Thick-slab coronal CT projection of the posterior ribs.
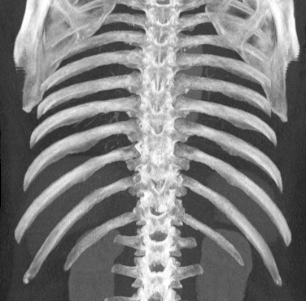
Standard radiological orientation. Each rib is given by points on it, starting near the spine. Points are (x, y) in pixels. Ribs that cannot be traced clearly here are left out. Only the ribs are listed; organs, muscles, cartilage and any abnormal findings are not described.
Right 3rd rib: (133, 3) (112, 2) (91, 6)
Right 4th rib: (133, 19) (112, 17) (91, 23)
Right 5th rib: (132, 37) (111, 37) (89, 43)
Right 6th rib: (129, 57) (109, 58) (88, 63)
Right 7th rib: (128, 81) (107, 83) (86, 88)
Right 8th rib: (127, 104) (106, 106) (85, 110)
Right 9th rib: (127, 127) (106, 130) (86, 140)
Right 10th rib: (127, 153) (107, 158) (86, 169)
Right 11th rib: (129, 182) (108, 190) (87, 203)
Right 12th rib: (129, 218) (108, 226) (87, 240)
Left 3rd rib: (191, 4) (212, 1) (233, 4)
Left 4th rib: (191, 21) (212, 17) (233, 20)
Left 5th rib: (190, 40) (211, 39) (231, 43)
Left 6th rib: (188, 60) (208, 60) (229, 64)
Left 7th rib: (186, 82) (207, 84) (228, 88)
Left 8th rib: (185, 105) (206, 107) (227, 113)
Left 9th rib: (185, 128) (206, 132) (227, 142)
Left 10th rib: (186, 152) (207, 159) (228, 173)
Left 11th rib: (187, 182) (208, 193) (229, 210)
Left 12th rib: (187, 218) (208, 231) (229, 247)